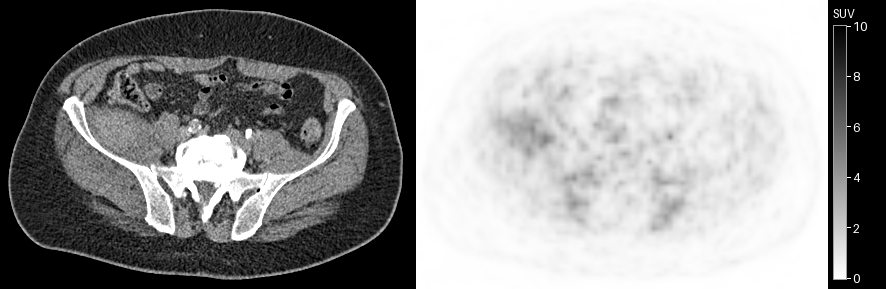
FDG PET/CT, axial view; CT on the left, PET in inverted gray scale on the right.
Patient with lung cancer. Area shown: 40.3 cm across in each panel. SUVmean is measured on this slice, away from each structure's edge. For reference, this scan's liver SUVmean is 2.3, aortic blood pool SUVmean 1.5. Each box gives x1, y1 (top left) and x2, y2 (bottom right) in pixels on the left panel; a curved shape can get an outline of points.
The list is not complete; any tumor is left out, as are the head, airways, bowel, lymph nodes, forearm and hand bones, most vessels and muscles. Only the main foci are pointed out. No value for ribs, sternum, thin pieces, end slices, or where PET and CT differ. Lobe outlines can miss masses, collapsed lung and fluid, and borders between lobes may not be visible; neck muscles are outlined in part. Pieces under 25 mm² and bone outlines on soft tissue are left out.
Pelvic level.
Left iliac artery: x1=246 y1=129 x2=261 y2=140. The right iliac artery is at x1=188 y1=120 x2=201 y2=131. Left iliac vein, x1=226 y1=129 x2=250 y2=152, SUVmean 1.9, below the liver. The right iliac vein is at x1=177 y1=127 x2=188 y2=140. The left deep back muscles are at x1=209 y1=207 x2=231 y2=240, SUVmean 0.7. The right deep back muscles are at x1=177 y1=201 x2=199 y2=235, SUVmean 0.9. The left gluteus maximus is at x1=263 y1=203 x2=336 y2=239, SUVmean 0.7. Right gluteus maximus outline 87,200 103,204 143,225 145,232 133,233 102,219 87,207: SUVmean 0.6. Left gluteus medius outline 354,121 362,125 365,134 365,158 357,180 347,188 310,200 283,215 270,216 268,210 282,190 334,160: SUVmean 0.9. The right gluteus medius is at x1=54 y1=124 x2=144 y2=214, SUVmean 1.1. Left iliopsoas, x1=252 y1=117 x2=332 y2=170, SUVmean 0.9. The right iliopsoas is at outline 93,110 125,113 149,122 168,113 178,119 179,131 173,143 155,159 147,162 134,160 126,155 133,154 139,146 138,132 126,121 112,115 90,115, SUVmean 1.3. The left ilium is at outline 343,98 352,101 355,108 342,121 333,151 322,162 286,180 276,190 255,233 244,239 233,239 231,232 237,212 265,185 269,173 279,175 302,169 325,151 333,136 339,101, SUVmean 2.4. The right ilium is at outline 74,95 82,103 88,129 100,143 150,169 172,204 173,233 159,231 145,219 148,214 146,198 136,175 127,166 92,146 72,123 63,104, SUVmean 2.3. The sacrum is at x1=151 y1=157 x2=265 y2=217, SUVmean 2.0. The vertebra is at x1=188 y1=135 x2=228 y2=160.
There is increased uptake at x1=125 y1=135 x2=133 y2=145 and x1=113 y1=126 x2=117 y2=134 (highest among them: peak SUV 5.0 in this picture).